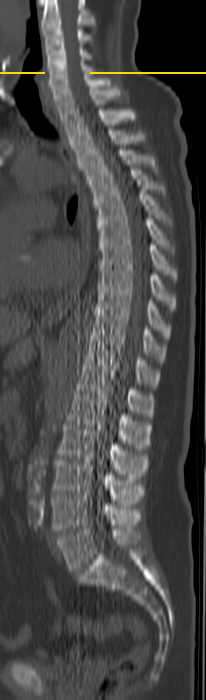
Sagittal CT along the spine; the yellow line, broken over the vertebra, marks the level of the next picture.
The line runs through the body of C5.
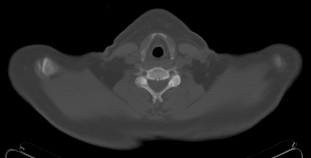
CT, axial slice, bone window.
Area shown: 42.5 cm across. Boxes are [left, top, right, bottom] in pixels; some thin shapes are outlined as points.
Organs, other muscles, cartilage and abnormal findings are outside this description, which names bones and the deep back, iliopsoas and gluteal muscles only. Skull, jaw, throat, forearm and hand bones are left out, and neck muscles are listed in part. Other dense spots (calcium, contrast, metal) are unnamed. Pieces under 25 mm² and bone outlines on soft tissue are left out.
C5: [135, 67, 180, 101]. Part of C6 at [170, 76, 176, 81]. Right clavicle at [41, 59, 54, 73]. The right scapula is at [38, 63, 40, 69].